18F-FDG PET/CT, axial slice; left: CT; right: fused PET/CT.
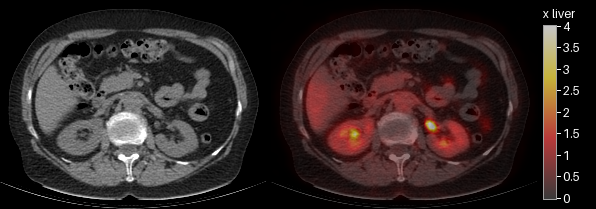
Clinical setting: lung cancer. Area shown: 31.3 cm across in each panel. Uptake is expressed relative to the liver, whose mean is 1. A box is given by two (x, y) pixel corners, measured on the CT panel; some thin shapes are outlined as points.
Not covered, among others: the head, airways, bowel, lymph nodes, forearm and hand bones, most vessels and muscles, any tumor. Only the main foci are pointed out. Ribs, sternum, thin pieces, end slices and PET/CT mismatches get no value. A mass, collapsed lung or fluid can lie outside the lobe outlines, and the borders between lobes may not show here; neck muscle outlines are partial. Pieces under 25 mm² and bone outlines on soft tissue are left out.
The slice passes through the abdomen.
[{"structure": "left kidney", "location": "(155, 119)-(197, 157)", "uptake": "mean uptake 1.2 times the liver's"}, {"structure": "right kidney", "location": "(58, 118)-(101, 154)", "uptake": "mean uptake 1.3 times the liver's"}, {"structure": "liver", "location": "(35, 66)-(77, 134)", "uptake": "mean uptake on this slice 0.8 times the whole liver's mean"}, {"structure": "pancreas", "location": "(101, 72)-(132, 91)", "uptake": "mean uptake 0.7 times the liver's"}, {"structure": "aorta", "location": "(122, 94)-(141, 111)", "uptake": "mean uptake 0.9 times the liver's"}, {"structure": "inferior vena cava", "location": "(104, 98)-(112, 106)"}, {"structure": "left deep back muscles", "location": "(134, 159)-(183, 185)", "uptake": "mean uptake 0.3 times the liver's"}, {"structure": "right deep back muscles", "location": "(71, 161)-(124, 184)", "uptake": "mean uptake 0.4 times the liver's"}, {"structure": "left psoas", "location": "(147, 134)-(153, 146)"}, {"structure": "right psoas", "location": "(101, 136)-(107, 149)"}, {"structure": "vertebrae (parts of two levels)", "location": "(107, 113)-(134, 125) and (113, 128)-(145, 145) and (118, 154)-(137, 181)"}, {"structure": "right ribs", "location": "(28, 90)-(30, 98) and (29, 127)-(36, 137)"}, {"structure": "left ribs", "location": "(237, 102)-(241, 114) and (213, 148)-(220, 154) and (177, 162)-(187, 163)"}]
On PET there is increased uptake at (154, 120)-(165, 131), in or next to the left kidney (peak above 4 times the liver's mean, the top of the scale). On PET there is increased uptake at (78, 129)-(88, 140), in or next to the right kidney (peak uptake 3.6 times the liver's mean).